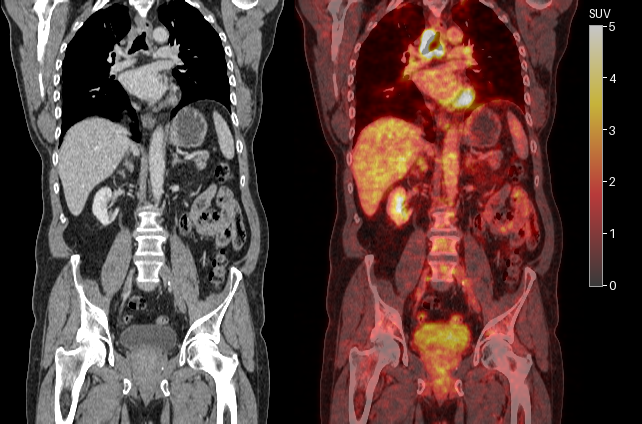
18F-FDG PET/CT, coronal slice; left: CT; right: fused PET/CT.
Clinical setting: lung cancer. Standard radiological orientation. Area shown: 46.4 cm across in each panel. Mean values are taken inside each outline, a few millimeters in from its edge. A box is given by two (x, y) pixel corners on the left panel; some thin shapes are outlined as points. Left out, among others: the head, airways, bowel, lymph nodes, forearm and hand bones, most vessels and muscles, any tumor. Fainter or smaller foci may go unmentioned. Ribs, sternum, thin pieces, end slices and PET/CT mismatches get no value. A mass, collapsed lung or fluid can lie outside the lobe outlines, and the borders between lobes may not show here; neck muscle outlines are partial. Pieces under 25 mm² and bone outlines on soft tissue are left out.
The plane lies in the middle of the trunk.
Structures:
Left adrenal gland: (172, 154)-(182, 166)
Right adrenal gland: (125, 161)-(132, 173) and (117, 171)-(126, 177)
Urinary bladder: (120, 325)-(175, 350); peak SUV 4.3 in this picture
Right kidney: (92, 186)-(117, 224); SUVmean about 3.2, above the liver
Liver: (58, 118)-(138, 215); SUVmean about 2.7
Left lower lobe: (171, 75)-(229, 117); SUVmean about 0.8, well below the liver
Right lower lobe: (61, 79)-(139, 142); SUVmean about 0.9, well below the liver
Right middle lobe: (68, 69)-(110, 83); SUVmean about 0.7, well below the liver
Left upper lobe: (159, 0)-(226, 87); SUVmean about 0.7, well below the liver
Right upper lobe: (62, 4)-(130, 78); SUVmean about 0.7, well below the liver
Pancreas: (194, 154)-(207, 170)
Spleen: (212, 111)-(234, 158); SUVmean about 1.7, below the liver
Stomach: (169, 107)-(205, 147); SUVmean about 1.0, well below the liver
Left atrium: (125, 66)-(165, 100); SUVmean about 2.4, similar to the liver
Aorta: (148, 124)-(164, 200) and (153, 28)-(167, 40); SUVmean about 2.4, similar to the liver
Left iliac vein: outline (162, 265) (169, 268) (175, 280) (179, 294) (184, 302) (185, 310) (183, 312) (176, 303) (171, 285) (159, 275) (159, 268); SUVmean about 1.9, below the liver
Right iliac vein: (124, 268)-(132, 288)
Portal and splenic vein: (184, 150)-(205, 158)
Pulmonary artery: (110, 58)-(131, 72) and (156, 47)-(172, 59); SUVmean about 2.5, similar to the liver
Left gluteus medius: (234, 283)-(250, 344); SUVmean about 0.7
Right gluteus medius: (44, 263)-(70, 354); SUVmean about 0.7
Left gluteus minimus: (222, 304)-(236, 346); SUVmean about 0.9
Right gluteus minimus: (59, 293)-(81, 344); SUVmean about 0.9
Left iliopsoas: outline (173, 235) (177, 236) (187, 251) (189, 262) (193, 266) (199, 300) (203, 300) (211, 293) (216, 293) (222, 289) (225, 281) (228, 280) (229, 283) (228, 292) (221, 303) (193, 320) (190, 318) (187, 304) (173, 277) (171, 267) (171, 238); SUVmean about 0.8
Right iliopsoas: (79, 227)-(130, 309); SUVmean about 0.8
Left ilium and acetabulum: outline (231, 266) (234, 266) (240, 272) (240, 279) (236, 283) (236, 288) (219, 321) (219, 339) (214, 344) (207, 340) (197, 342) (189, 350) (185, 351) (184, 361) (182, 365) (179, 365) (182, 343) (192, 323) (208, 311) (216, 308) (227, 297) (230, 288); SUVmean about 1.4
Left inferior pubic (ischiopubic) ramus: (161, 379)-(168, 395)
Right ilium and acetabulum: outline (76, 253) (79, 255) (77, 277) (83, 287) (83, 292) (105, 315) (111, 343) (111, 354) (113, 355) (113, 365) (110, 365) (108, 356) (104, 354) (97, 342) (94, 340) (79, 340) (77, 337) (77, 332) (82, 324) (82, 302) (75, 286) (70, 260) (71, 255); SUVmean about 1.3
Right inferior pubic (ischiopubic) ramus: (123, 379)-(130, 393)
Left femur: (187, 340)-(237, 423); SUVmean about 0.9
Right femur: (54, 338)-(105, 423); SUVmean about 0.9
Left humerus: (231, 0)-(257, 8); SUVmean about 0.7
Right humerus: (34, 0)-(38, 8)
Right scapula: outline (39, 0) (66, 0) (56, 3) (50, 13) (48, 33) (41, 63) (38, 61) (38, 15) (35, 10) and (39, 73)-(42, 95); SUVmean about 0.5
Vertebrae (parts of five levels): (132, 0)-(152, 3) and (134, 4)-(149, 16) and (136, 212)-(161, 230) and (135, 236)-(164, 254) and (135, 261)-(161, 280); SUVmean about 2.2
Right ribs: (93, 0)-(108, 10) and (73, 23)-(81, 29) and (60, 43)-(66, 52) and (56, 60)-(60, 68) and (53, 75)-(58, 83) and (53, 92)-(58, 100) and (56, 107)-(60, 117) and (56, 128)-(59, 138) and (53, 152)-(56, 164) and (53, 184)-(57, 192) and (60, 214)-(64, 220)
Left ribs: (185, 0)-(198, 7) and (205, 15)-(212, 22) and (219, 32)-(224, 40) and (225, 47)-(230, 55) and (227, 60)-(232, 70) and (229, 75)-(234, 85) and (230, 92)-(235, 104) and (232, 113)-(236, 125) and (237, 141)-(241, 151) and (241, 176)-(243, 185)
On PET there is increased uptake at (153, 336)-(156, 339), in or next to the urinary bladder (peak SUV 4.3 in this picture). Increased uptake in or close to the right kidney lies at (101, 197)-(110, 215); peak over SUV 5, where the scale ends.
There is a focus of increased uptake in the chest, near the midline (peak over SUV 5, where the scale ends), at (125, 30)-(149, 57).